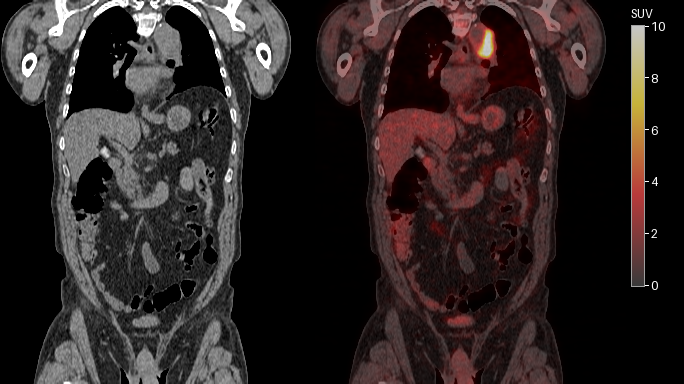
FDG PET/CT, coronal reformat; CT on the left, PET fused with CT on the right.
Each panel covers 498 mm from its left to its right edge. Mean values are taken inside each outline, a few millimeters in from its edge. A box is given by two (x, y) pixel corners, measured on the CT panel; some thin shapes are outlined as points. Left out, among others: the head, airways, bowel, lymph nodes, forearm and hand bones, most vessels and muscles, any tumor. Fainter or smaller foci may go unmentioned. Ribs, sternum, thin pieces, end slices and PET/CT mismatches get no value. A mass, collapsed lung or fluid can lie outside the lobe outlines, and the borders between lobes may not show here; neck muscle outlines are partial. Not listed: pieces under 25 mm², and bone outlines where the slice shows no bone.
The plane lies in the middle of the trunk.
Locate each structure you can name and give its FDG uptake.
| Structure | Location | Uptake |
|---|---|---|
| liver | (63, 109)-(140, 183) | mean SUV 1.9 |
| lower lobe of the left lung | (173, 69)-(224, 95) and (166, 94)-(171, 98) | mean SUV 1.1, below the liver |
| lower lobe of the right lung | (68, 75)-(132, 115) | mean SUV 0.4, well below the liver |
| middle lobe of the right lung | (72, 64)-(118, 89) | mean SUV 0.4, well below the liver |
| upper lobe of the left lung | (166, 6)-(220, 78) | mean SUV 0.7, well below the liver |
| upper lobe of the right lung | (75, 7)-(137, 74) | mean SUV 0.4, well below the liver |
| pancreas | (117, 159)-(140, 198) and (166, 140)-(177, 154) | mean SUV 1.1, below the liver |
| stomach with its contents | (157, 105)-(190, 132) | mean SUV 1.8, similar to the liver |
| left atrium | (128, 69)-(154, 91) | mean SUV 1.3, below the liver |
| aorta | (153, 22)-(179, 51) and (159, 56)-(163, 59) | mean SUV 1.5 away from the focus, below the liver |
| IVC | (124, 114)-(134, 125) | - |
| portal or splenic vein | outline (107, 139) (119, 142) (130, 154) (132, 160) (127, 160) and (159, 150)-(165, 156) | mean SUV 1.0, below the liver |
| right femur | (63, 380)-(70, 383) | - |
| left humerus | (256, 43)-(270, 68) | mean SUV 0.6 |
| right humerus | (22, 52)-(35, 78) | mean SUV 1.0 |
| left scapula | outline (195, 0) (201, 0) (201, 1) (202, 2) (204, 2) (204, 3) (206, 4) (207, 6) (216, 6) (217, 7) (224, 7) (226, 6) (227, 5) (227, 0) (240, 0) (238, 5) (235, 9) (235, 12) (234, 14) (235, 15) (235, 18) (236, 19) (239, 19) (239, 20) (240, 21) (242, 21) (244, 24) (244, 27) (242, 31) (233, 31) (230, 25) (230, 22) (229, 21) (229, 19) (227, 18) (226, 16) (225, 16) (223, 12) (221, 12) (221, 11) (220, 10) (218, 10) (217, 8) (214, 8) (213, 6) (207, 6) (206, 5) (204, 5) (203, 3) (200, 3) (199, 1) (195, 1) | mean SUV 1.2 |
| right scapula | outline (56, 0) (65, 0) (67, 9) (81, 9) (91, 4) (94, 0) (97, 1) (94, 5) (73, 12) (63, 22) (60, 35) (53, 36) (49, 35) (49, 28) (55, 26) (58, 21) | mean SUV 1.0 |
| vertebrae (parts of three levels) | (125, 0)-(143, 8) and (150, 0)-(167, 8) and (138, 15)-(155, 31) and (139, 32)-(151, 36) | mean SUV 1.9 |
| right ribs | outline (112, 0) (122, 0) (124, 5) (108, 6) (94, 16) (96, 11) (101, 6) (107, 2) (111, 2) and (133, 13)-(136, 20) and (79, 30)-(85, 40) and (73, 49)-(78, 59) and (70, 67)-(74, 76) and (67, 84)-(70, 93) and (63, 105)-(67, 117) and (59, 137)-(63, 147) and (63, 165)-(67, 173) | - |
| left ribs | outline (169, 0) (181, 0) (182, 2) (190, 4) (191, 6) (195, 7) (199, 13) (199, 16) (186, 6) (172, 5) (171, 3) (168, 3) and (158, 13)-(160, 20) and (208, 30)-(214, 40) and (215, 49)-(220, 59) and (220, 67)-(224, 76) and (225, 86)-(229, 96) and (230, 109)-(235, 123) and (231, 140)-(235, 153) and (225, 169)-(231, 181) | - |
A focus of increased uptake lies at the edge of the aorta, at (162, 28)-(180, 59); peak above the display maximum of SUV 10.